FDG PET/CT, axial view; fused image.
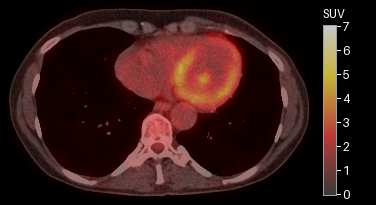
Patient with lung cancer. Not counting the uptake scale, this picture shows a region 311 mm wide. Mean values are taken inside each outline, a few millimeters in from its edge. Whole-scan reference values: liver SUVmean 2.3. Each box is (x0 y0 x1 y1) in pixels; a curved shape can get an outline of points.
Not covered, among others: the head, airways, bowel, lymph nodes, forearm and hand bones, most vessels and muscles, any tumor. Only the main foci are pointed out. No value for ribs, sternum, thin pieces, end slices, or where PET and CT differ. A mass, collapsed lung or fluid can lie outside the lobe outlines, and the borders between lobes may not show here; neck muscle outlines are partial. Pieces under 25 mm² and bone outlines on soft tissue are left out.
The slice passes through the chest.
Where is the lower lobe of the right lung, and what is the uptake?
At (35 66 153 176); mean SUV 0.4, well below the liver.
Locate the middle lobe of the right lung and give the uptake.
At (40 27 133 77); mean SUV 0.3, well below the liver.
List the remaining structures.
Left paraspinal muscles: (163 161 204 185); mean SUV 0.7
Left ribs: (269 53 282 71) and (282 89 287 106) and (276 124 281 142) and (174 144 210 176) and (222 167 255 183)
Right ribs: (40 38 58 52) and (32 75 39 92) and (35 118 41 137) and (114 143 141 174) and (63 170 96 183)
Upper lobe of the left lung: (229 37 276 74)
Right paraspinal muscles: (119 163 155 185); mean SUV 0.8
Lower lobe of the left lung: (177 69 281 174); mean SUV 0.4, well below the liver
Right ventricle: (143 35 215 74); mean SUV 1.9, below the liver
Aorta: (171 104 196 131); mean SUV 1.7, below the liver
Vertebrae (parts of two levels): (132 113 184 165) and (156 164 162 182); mean SUV 2.0
Heart muscle: outline 214,40 227,40 238,47 242,55 242,79 225,105 213,111 202,111 185,95 200,103 213,103 224,97 236,79 237,61 232,50 224,45 212,46 185,70 181,88 174,79 174,72 189,53; mean SUV 3.3, above the liver
Left ventricle: (182 46 236 102); mean SUV 2.5, similar to the liver
Right atrium: (114 49 171 96); mean SUV 1.7, below the liver